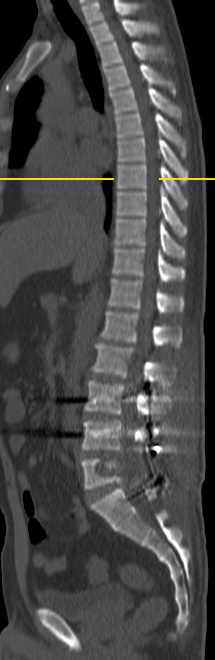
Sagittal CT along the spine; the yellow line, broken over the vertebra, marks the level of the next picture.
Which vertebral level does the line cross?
The line crosses the T8 vertebral body.
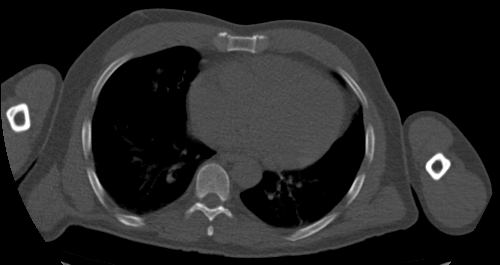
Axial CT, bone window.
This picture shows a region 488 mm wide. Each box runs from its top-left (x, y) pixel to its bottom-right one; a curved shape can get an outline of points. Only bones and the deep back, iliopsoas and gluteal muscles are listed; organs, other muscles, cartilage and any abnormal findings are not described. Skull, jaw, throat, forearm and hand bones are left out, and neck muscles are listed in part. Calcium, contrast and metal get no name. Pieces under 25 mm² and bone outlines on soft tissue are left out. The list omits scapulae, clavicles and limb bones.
| Structure | Location |
|---|---|
| part of T7 | (207, 226) to (212, 234) |
| T8 vertebra | (196, 164) to (228, 200) and (184, 203) to (232, 220) |
| left 5th rib | (340, 70) to (367, 108) |
| left 6th rib | (366, 127) to (373, 163) |
| left 7th rib | (346, 175) to (364, 205) |
| left 8th rib | outline (332, 215) (333, 218) (322, 228) (305, 237) (296, 240) (284, 237) (293, 235) (297, 230) (311, 226) |
| right 5th rib | outline (124, 56) (128, 57) (106, 78) (96, 97) (92, 100) (92, 93) (98, 79) (112, 62) |
| right 6th rib | (83, 122) to (90, 158) |
| right 7th rib | (87, 170) to (106, 206) |
| right 8th rib | (118, 215) to (143, 226) |
| sternum | (226, 35) to (257, 52) |
| left deep back muscles | (215, 218) to (260, 241) |
| right deep back muscles | (163, 213) to (205, 237) |